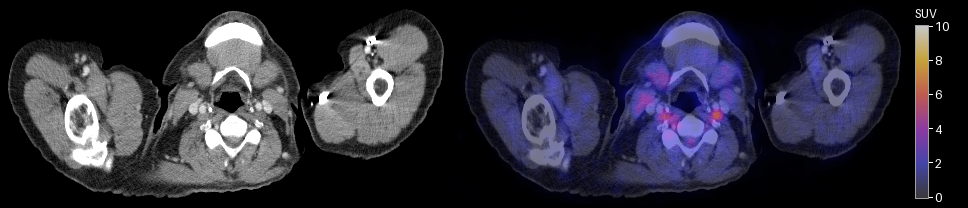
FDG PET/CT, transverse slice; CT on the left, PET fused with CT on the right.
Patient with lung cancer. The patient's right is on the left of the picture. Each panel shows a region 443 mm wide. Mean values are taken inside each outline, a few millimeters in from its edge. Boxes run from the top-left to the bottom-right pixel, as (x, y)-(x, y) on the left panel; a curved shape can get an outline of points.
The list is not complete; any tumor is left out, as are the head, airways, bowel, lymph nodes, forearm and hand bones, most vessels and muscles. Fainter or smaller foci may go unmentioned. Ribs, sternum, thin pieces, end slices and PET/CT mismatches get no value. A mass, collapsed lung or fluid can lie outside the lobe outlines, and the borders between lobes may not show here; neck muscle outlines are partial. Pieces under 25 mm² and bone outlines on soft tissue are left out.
Level of the middle cervical spine.
| Structure | Location | Uptake |
|---|---|---|
| right clavicle | (106, 158)-(110, 166) | - |
| left humerus | (367, 69)-(392, 106) | mean SUV 0.7 |
| right humerus | (64, 94)-(103, 149) | mean SUV 0.6 |
| right scapula | (70, 143)-(106, 165) | mean SUV 0.8 |
| cervical vertebrae (parts of two levels) | (220, 116)-(245, 133) and (256, 121)-(262, 126) and outline (208, 121) (208, 129) (218, 133) (228, 148) (238, 148) (252, 130) (258, 131) (259, 140) (256, 143) (245, 141) (241, 149) (231, 156) (221, 144) (209, 147) (206, 143) (206, 131) (200, 127) | mean SUV 2.1 |
A focus of increased uptake lies at the level of the middle of the neck, left of the midline, in front of the spine, at (254, 109)-(265, 120); SUV up to 6.0 here. Focal uptake at the level of the middle of the neck, right of the midline, next to the spine, at (202, 111)-(220, 126): SUV up to 4.9 here. A focus of increased uptake lies at the level of the middle of the neck, far right of the midline, at (185, 96)-(193, 104); SUV up to 4.1 here.